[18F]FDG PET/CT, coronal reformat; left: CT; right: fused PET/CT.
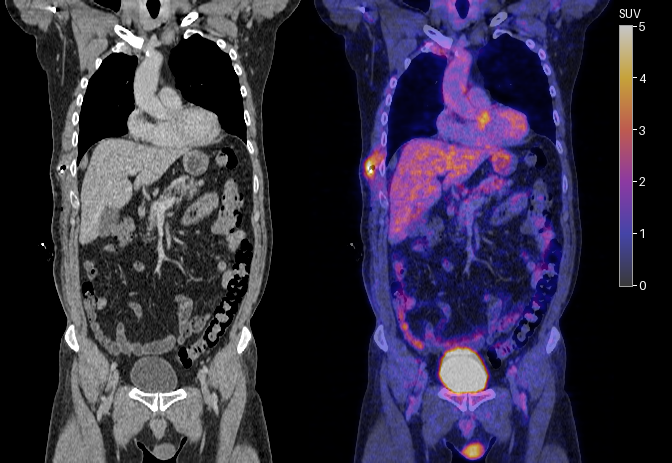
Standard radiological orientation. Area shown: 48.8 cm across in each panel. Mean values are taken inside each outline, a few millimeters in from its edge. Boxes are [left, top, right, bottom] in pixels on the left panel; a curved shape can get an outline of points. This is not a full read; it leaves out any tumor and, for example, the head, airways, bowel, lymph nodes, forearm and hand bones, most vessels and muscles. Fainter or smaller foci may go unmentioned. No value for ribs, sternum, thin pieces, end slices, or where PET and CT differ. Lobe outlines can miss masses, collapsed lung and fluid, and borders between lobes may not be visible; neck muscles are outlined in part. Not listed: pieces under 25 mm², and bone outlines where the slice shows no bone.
The plane lies in the front part of the trunk.
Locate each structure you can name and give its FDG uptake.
Urinary bladder, [131, 358, 176, 393], peak above SUV 5, the top of the scale. Gallbladder [99, 206, 119, 237]: SUVmean 1.6. Liver, [79, 139, 187, 245], SUVmean 2.3. The right middle lobe is at [77, 109, 131, 160], SUVmean 0.4. The left upper lobe is at [169, 34, 244, 140], SUVmean 0.3. The right upper lobe is at [80, 52, 136, 115], SUVmean 0.4. Pancreas [157, 176, 202, 201] and [144, 208, 157, 241]: SUVmean 1.6. Stomach [182, 152, 208, 175]: SUVmean 2.1. Left thyroid lobe at [152, 0, 167, 29]. The right thyroid lobe is at [138, 0, 151, 29], SUVmean 1.7. Myocardium, [168, 105, 220, 145], SUVmean 2.1. Right atrium [125, 107, 151, 141]: SUVmean 1.4. Left ventricle [182, 111, 213, 140]: SUVmean 2.0. Right ventricle, [148, 122, 184, 147], SUVmean 1.5. Aorta [134, 51, 166, 119]: SUVmean 1.6. Left femoral artery at [212, 392, 216, 402]. Left external iliac or femoral artery: [202, 366, 207, 372]. Right iliac or femoral artery: [111, 362, 116, 370]. The left external iliac or femoral vein is at [198, 369, 211, 400], SUVmean 1.1. The right external iliac or femoral vein is at [107, 369, 117, 400]. Portal and splenic vein at [151, 197, 178, 215] and [130, 171, 138, 175]. Main pulmonary artery [158, 86, 180, 111]: SUVmean 1.5. The left iliopsoas is at [209, 334, 239, 398], SUVmean 0.8. The right iliopsoas is at [79, 339, 108, 402], SUVmean 0.9. The left pubic bone is at [159, 388, 185, 411], SUVmean 1.8. The left ilium is at [237, 326, 250, 353], SUVmean 1.1. The right pubic bone is at [129, 388, 157, 411], SUVmean 1.9. Right ilium [65, 324, 78, 351]: SUVmean 0.9. Left clavicle [182, 13, 196, 25]: SUVmean 0.6. Right clavicle [115, 26, 142, 48]: SUVmean 1.0. Right ribs: [112, 43, 122, 51] and [95, 60, 101, 68] and [81, 79, 86, 87] and [76, 94, 82, 104] and [73, 112, 77, 125] and [73, 131, 76, 145] and [70, 159, 74, 175] and [70, 191, 76, 201]. The left ribs are at [184, 28, 202, 38] and [217, 39, 223, 48] and [229, 49, 235, 59] and [234, 66, 241, 74] and [240, 86, 245, 96] and [243, 111, 249, 125] and [247, 141, 252, 153] and [254, 176, 258, 190].
Increased uptake in or close to the urinary bladder lies at [131, 349, 177, 393]; peak above SUV 5, the top of the scale.
A focus of increased uptake lies in the lower chest or upper abdomen, right of the midline, at [57, 159, 62, 173]; peak above SUV 5, the top of the scale. There is a focus of increased uptake in the region below the hip bones, near the midline (peak SUV 4.6 in this picture), at [159, 446, 167, 456].